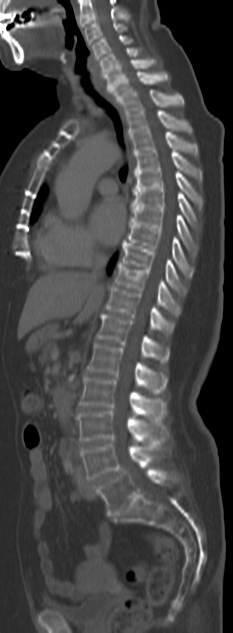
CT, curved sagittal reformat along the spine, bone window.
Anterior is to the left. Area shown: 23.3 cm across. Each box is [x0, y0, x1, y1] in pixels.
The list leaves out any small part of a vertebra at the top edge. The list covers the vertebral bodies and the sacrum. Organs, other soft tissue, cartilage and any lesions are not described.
[{"structure": "C2", "location": "[79, 3, 95, 26] (body and dens)"}, {"structure": "C3", "location": "[85, 26, 100, 40]"}, {"structure": "C4", "location": "[94, 41, 108, 55]"}, {"structure": "C5", "location": "[101, 55, 116, 70]"}, {"structure": "C6", "location": "[106, 68, 121, 84]"}, {"structure": "C7", "location": "[112, 80, 128, 98]"}, {"structure": "T1", "location": "[123, 96, 139, 110]"}, {"structure": "T2", "location": "[127, 114, 145, 131]"}, {"structure": "T3", "location": "[134, 132, 152, 149]"}, {"structure": "T4", "location": "[137, 153, 158, 170]"}, {"structure": "T5", "location": "[136, 171, 162, 188]"}, {"structure": "T6", "location": "[136, 189, 164, 206]"}, {"structure": "T7", "location": "[135, 208, 162, 227]"}, {"structure": "T8", "location": "[130, 226, 159, 248]"}, {"structure": "T9", "location": "[124, 246, 153, 266]"}, {"structure": "T10", "location": "[117, 268, 147, 289]"}, {"structure": "T11", "location": "[108, 291, 138, 314]"}, {"structure": "T12", "location": "[100, 318, 130, 341]"}, {"structure": "L1", "location": "[90, 346, 122, 372]"}, {"structure": "L2", "location": "[81, 378, 114, 404]"}, {"structure": "L3", "location": "[79, 411, 113, 440]"}, {"structure": "L4", "location": "[82, 445, 117, 476]"}, {"structure": "L5", "location": "[100, 474, 134, 512]"}, {"structure": "sacrum and coccyx", "location": "[114, 492, 206, 623]"}]